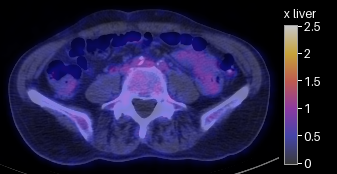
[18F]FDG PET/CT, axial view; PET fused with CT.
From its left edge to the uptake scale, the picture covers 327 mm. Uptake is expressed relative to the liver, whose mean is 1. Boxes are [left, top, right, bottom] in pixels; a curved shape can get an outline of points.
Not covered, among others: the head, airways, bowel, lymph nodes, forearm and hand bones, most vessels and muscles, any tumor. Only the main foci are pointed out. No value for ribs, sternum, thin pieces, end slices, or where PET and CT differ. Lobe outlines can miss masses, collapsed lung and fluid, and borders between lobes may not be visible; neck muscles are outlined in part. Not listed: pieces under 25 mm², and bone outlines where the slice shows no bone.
Level of the iliac crests.
On this slice:
- Left common iliac artery: [156, 60, 165, 69]
- Right common iliac artery: [133, 56, 143, 64]
- Left common iliac vein: [143, 61, 152, 66]
- Right common iliac vein: [121, 65, 129, 72]
- Left deep back muscles: [150, 122, 198, 151]; mean uptake 0.3 times the liver's
- Right deep back muscles: [93, 118, 137, 152]; mean uptake 0.3 times the liver's
- Right gluteus medius: [49, 111, 76, 132]
- Left psoas: [168, 71, 196, 101]; mean uptake 0.3 times the liver's
- Right psoas: [86, 72, 120, 102]; mean uptake 0.3 times the liver's
- Left ilium: outline 246,85 249,87 247,95 203,130 201,117; mean uptake 0.6 times the liver's
- Right ilium: outline 30,89 58,105 86,115 91,123 91,135 86,139 66,115 34,102 28,95; mean uptake 0.6 times the liver's
- Vertebra: outline 132,68 157,70 164,80 168,96 185,106 182,110 174,110 169,116 159,114 152,119 146,124 143,137 140,137 140,124 129,112 118,115 118,108 102,107 120,95; mean uptake 0.7 times the liver's